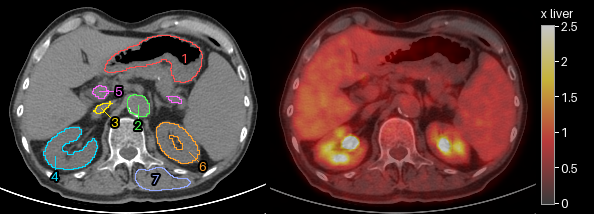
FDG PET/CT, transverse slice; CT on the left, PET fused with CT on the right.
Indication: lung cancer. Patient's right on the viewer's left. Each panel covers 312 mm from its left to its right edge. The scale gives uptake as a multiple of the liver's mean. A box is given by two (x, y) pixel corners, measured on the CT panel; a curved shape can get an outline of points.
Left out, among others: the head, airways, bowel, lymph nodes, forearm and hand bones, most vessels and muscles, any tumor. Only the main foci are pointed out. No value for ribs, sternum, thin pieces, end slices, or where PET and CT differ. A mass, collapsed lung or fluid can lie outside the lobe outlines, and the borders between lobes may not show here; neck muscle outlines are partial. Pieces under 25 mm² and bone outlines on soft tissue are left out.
Abdomen.
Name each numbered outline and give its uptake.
1: stomach, mean uptake 0.4 times the liver's
2: aorta, mean uptake 0.7 times the liver's
3: inferior vena cava
4: right kidney, mean uptake 1.5 times the liver's
5: portal and splenic vein
6: left kidney, mean uptake 1.3 times the liver's
7: left deep back muscles, mean uptake 0.4 times the liver's
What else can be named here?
Left adrenal gland: (155, 96)-(168, 109)
Liver: (23, 27)-(141, 139); here 1.0 times the whole liver's mean
Pancreas: (124, 65)-(173, 95); mean uptake 0.6 times the liver's
Spleen: (183, 53)-(243, 159); mean uptake 0.8 times the liver's
Right deep back muscles: (68, 170)-(125, 192); mean uptake 0.5 times the liver's
Vertebra: (99, 118)-(161, 171); mean uptake 0.8 times the liver's
Right ribs: (23, 78)-(28, 88) and (17, 105)-(22, 116) and (22, 137)-(28, 151) and (46, 172)-(56, 180) and (74, 172)-(84, 177)
Left ribs: (238, 66)-(245, 79) and (244, 96)-(248, 105) and (240, 128)-(246, 140) and (204, 168)-(215, 176) and (174, 169)-(186, 173)
Increased uptake in or close to the left kidney lies at (168, 138)-(180, 152); peak above 2.5 times the liver's mean, the top of the scale. On PET there is increased uptake at (62, 154)-(77, 162) and (72, 136)-(88, 149), in or next to the right kidney (highest among them: peak above 2.5 times the liver's mean, the top of the scale).